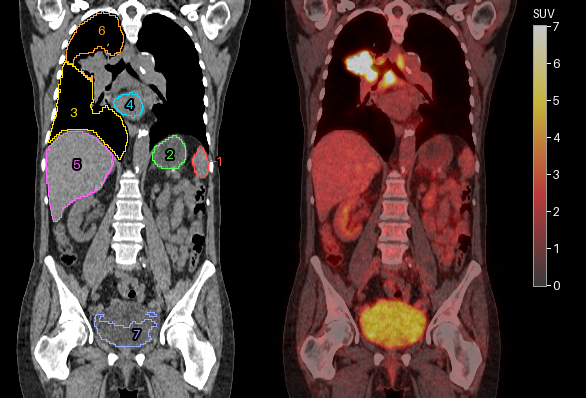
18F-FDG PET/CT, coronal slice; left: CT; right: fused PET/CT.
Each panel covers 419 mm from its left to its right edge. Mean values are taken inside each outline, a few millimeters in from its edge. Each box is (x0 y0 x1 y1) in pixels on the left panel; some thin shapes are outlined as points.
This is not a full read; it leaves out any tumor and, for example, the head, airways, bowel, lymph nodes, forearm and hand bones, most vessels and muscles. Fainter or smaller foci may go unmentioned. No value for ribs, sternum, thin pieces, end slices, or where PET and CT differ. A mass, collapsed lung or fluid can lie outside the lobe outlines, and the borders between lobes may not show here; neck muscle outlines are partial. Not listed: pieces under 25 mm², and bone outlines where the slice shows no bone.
The plane lies in the middle of the trunk.
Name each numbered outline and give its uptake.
1: spleen, SUVmean about 1.8, below the liver
2: stomach, SUVmean about 1.3, below the liver
3: right lower lobe, SUVmean about 0.4, well below the liver
4: left atrium, SUVmean about 1.7, below the liver
5: liver, SUVmean about 2.2
6: right upper lobe, SUVmean about 0.4, well below the liver
7: urinary bladder, peak SUV 5.8 in this picture
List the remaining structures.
Left adrenal gland: (150 163 153 168)
Right adrenal gland: (109 165 114 174)
Left kidney: (155 182 169 207); SUVmean about 2.5, similar to the liver
Right kidney: (67 195 95 241); SUVmean about 2.5, similar to the liver
Left lower lobe: (150 69 207 149); SUVmean about 0.4, well below the liver
Left upper lobe: (136 15 200 76); SUVmean about 0.3, well below the liver
Pancreas: (172 173 179 177)
Aorta: (133 131 149 170) and (138 54 153 82); SUVmean about 1.6, below the liver
Left iliac artery: (140 255 146 266) and (155 285 159 290)
Right iliac artery: (99 267 111 279)
Left iliac vein: (155 291 163 307) and (135 261 140 269)
Right iliac vein: (101 255 113 271) and (91 276 100 296)
Pulmonary artery: (150 73 165 93) and (102 81 107 85); SUVmean about 1.9, similar to the liver
Left gluteus medius: (206 276 219 335); SUVmean about 0.7
Right gluteus medius: (30 268 49 341); SUVmean about 0.7
Left gluteus minimus: (194 289 206 335); SUVmean about 0.8
Right gluteus minimus: (44 282 59 335); SUVmean about 0.7
Left iliopsoas: outline 145,205 149,210 149,215 153,220 155,230 165,252 169,272 169,286 173,287 179,280 190,278 198,272 196,281 172,307 168,307 166,298 154,281 154,276 147,260 146,218 143,213; SUVmean about 0.8
Right iliopsoas: outline 110,203 113,205 113,213 110,220 111,228 107,251 95,281 90,285 86,296 80,303 60,279 56,265 59,265 65,272 73,276 76,282 83,283 85,281 83,275 85,257 91,240; SUVmean about 0.9
Left ilium and acetabulum: outline 205,261 210,261 214,269 200,285 196,293 196,299 190,312 192,324 189,326 177,324 165,331 164,343 161,343 160,332 166,317 180,298 184,297 197,281; SUVmean about 1.0
Left pubic bone: (135 353 143 365)
Right ilium and acetabulum: outline 46,255 51,257 59,279 78,300 80,309 92,330 92,341 90,343 88,334 86,335 79,326 60,322 60,315 62,314 60,293 58,292 57,283 44,262; SUVmean about 1.0
Right pubic bone: (108 353 117 363)
Left clavicle: (181 4 196 14)
Right clavicle: (75 0 87 10); SUVmean about 0.5
Left femur: (166 323 215 388); SUVmean about 0.7
Right femur: (34 321 86 378); SUVmean about 0.7
Left humerus: (205 0 229 29); SUVmean about 0.4
Right humerus: (38 0 61 22); SUVmean about 0.5
Left scapula: (200 15 217 38) and (187 11 198 20) and (210 0 214 3); SUVmean about 0.8
Right scapula: (48 9 64 29) and (71 2 78 10); SUVmean about 0.8
Vertebrae (parts of 9 levels): (128 0 135 1) and (119 2 144 8) and (119 9 145 25) and (123 28 137 40) and (122 171 132 175) and (118 180 139 196) and (114 201 142 219) and (113 222 143 241) and (112 244 140 262); SUVmean about 1.8
Right ribs: (104 8 117 14) and (81 9 100 20) and (69 26 75 33) and (62 41 66 48) and (58 56 63 63) and (57 71 61 78) and (53 88 57 100) and (51 109 55 121) and (46 131 49 142) and (42 160 43 170) and (44 197 47 202)
Left ribs: (146 9 174 18) and (183 26 191 35) and (194 43 200 52) and (199 62 203 68) and (202 77 206 85) and (203 96 207 106) and (203 113 206 123) and (206 133 209 144) and (210 161 212 170) and (207 199 208 204)
On PET there is increased uptake at (95 302 158 344), in or next to the urinary bladder (peak SUV 5.8 in this picture).
An area of increased uptake lies in the right lung field, in or next to the right upper lobe, covering (79 49 118 82); peak over SUV 7, where the scale ends. Focal uptake in the chest, near the midline, at (112 69 131 87): peak over SUV 7, where the scale ends. Focal uptake in the chest, near the midline, next to the aorta, at (130 54 136 68): peak SUV 5.8 in this picture.